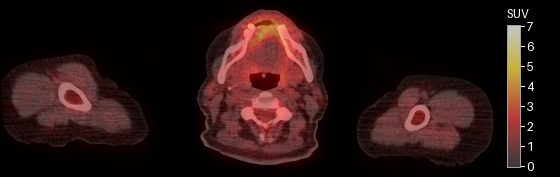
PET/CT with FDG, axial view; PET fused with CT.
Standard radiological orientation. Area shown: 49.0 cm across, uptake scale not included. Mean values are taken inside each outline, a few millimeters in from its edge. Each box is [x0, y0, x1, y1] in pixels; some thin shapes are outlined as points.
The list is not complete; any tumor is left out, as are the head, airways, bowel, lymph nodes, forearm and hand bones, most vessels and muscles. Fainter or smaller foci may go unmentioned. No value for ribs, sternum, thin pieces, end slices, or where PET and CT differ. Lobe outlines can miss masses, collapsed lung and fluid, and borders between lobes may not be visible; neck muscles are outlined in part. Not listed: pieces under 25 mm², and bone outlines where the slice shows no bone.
Level of the upper cervical spine.
Left humerus [404, 105, 429, 131]: SUVmean 1.6. Right humerus, [59, 83, 91, 111], SUVmean 1.5. Cervical vertebrae (parts of two levels) at [260, 92, 271, 96] and [252, 98, 277, 108] and [241, 107, 253, 119] and [277, 107, 291, 119] and [274, 117, 282, 123].
A focus of increased uptake lies at the level of the upper neck, over 4 cm in front of the spine, near the midline, at [246, 19, 286, 45]; peak SUV 4.2 in this picture.